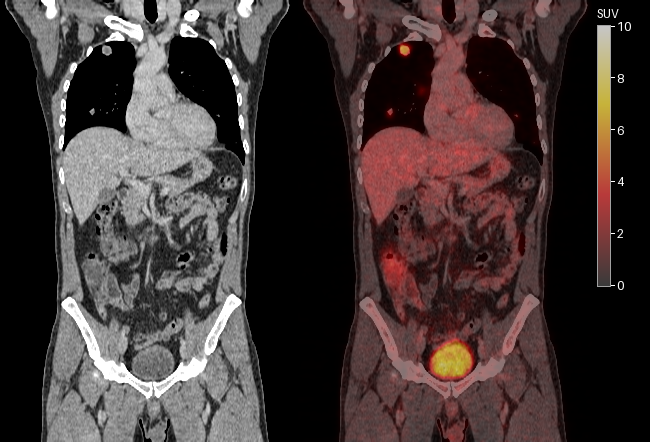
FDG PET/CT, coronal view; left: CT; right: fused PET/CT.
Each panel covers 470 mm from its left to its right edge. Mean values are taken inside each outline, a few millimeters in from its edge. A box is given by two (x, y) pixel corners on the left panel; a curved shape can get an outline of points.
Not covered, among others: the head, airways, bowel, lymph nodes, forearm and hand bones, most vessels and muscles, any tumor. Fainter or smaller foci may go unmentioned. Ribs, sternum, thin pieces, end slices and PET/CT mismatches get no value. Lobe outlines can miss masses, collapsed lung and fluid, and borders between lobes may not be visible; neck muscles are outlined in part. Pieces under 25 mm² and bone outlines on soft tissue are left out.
The plane lies in the middle of the trunk.
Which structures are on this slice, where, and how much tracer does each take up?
[{"structure": "bladder", "location": "(132, 346)-(173, 379)", "uptake": "SUV up to 8.1 here"}, {"structure": "gallbladder", "location": "(98, 187)-(115, 203)", "uptake": "mean SUV 0.9, well below the liver"}, {"structure": "liver", "location": "(62, 127)-(199, 224)", "uptake": "mean SUV 2.3"}, {"structure": "lower lobe of the left lung", "location": "(226, 142)-(243, 164)"}, {"structure": "lower lobe of the right lung", "location": "outline (78, 122) (96, 122) (97, 124) (101, 124) (83, 126) (64, 143) (65, 127) (77, 124)"}, {"structure": "middle lobe of the right lung", "location": "(65, 94)-(126, 130)", "uptake": "mean SUV 0.3, well below the liver"}, {"structure": "upper lobe of the left lung", "location": "(169, 37)-(239, 141)", "uptake": "mean SUV 0.4, well below the liver"}, {"structure": "upper lobe of the right lung", "location": "(67, 41)-(134, 96)", "uptake": "mean SUV 0.3, well below the liver"}, {"structure": "pancreas", "location": "(122, 187)-(144, 224) and (156, 176)-(194, 196)", "uptake": "mean SUV 1.7, below the liver"}, {"structure": "stomach with its contents", "location": "(191, 155)-(212, 183)", "uptake": "mean SUV 1.9, below the liver"}, {"structure": "left lobe of the thyroid", "location": "(157, 0)-(165, 20)", "uptake": "mean SUV 0.9, well below the liver"}, {"structure": "right lobe of the thyroid", "location": "(131, 0)-(144, 20)", "uptake": "mean SUV 1.3, below the liver"}, {"structure": "heart muscle", "location": "outline (181, 101) (197, 103) (209, 110) (216, 125) (216, 136) (209, 147) (204, 149) (185, 147) (170, 138) (164, 118) (174, 118) (180, 136) (189, 142) (204, 144) (210, 138) (210, 122) (200, 109) (185, 108) (175, 115) (171, 105)", "uptake": "mean SUV 1.5, below the liver"}, {"structure": "right atrium", "location": "(125, 96)-(157, 141)", "uptake": "mean SUV 1.6, below the liver"}, {"structure": "left ventricle", "location": "(165, 107)-(209, 143)", "uptake": "mean SUV 1.6, below the liver"}, {"structure": "right ventricle", "location": "(149, 118)-(179, 147)", "uptake": "mean SUV 1.8, below the liver"}, {"structure": "aorta", "location": "(134, 49)-(166, 111)", "uptake": "mean SUV 1.6, below the liver"}, {"structure": "left external iliac artery", "location": "(180, 337)-(185, 344)"}, {"structure": "right iliac artery", "location": "(120, 326)-(127, 334)"}, {"structure": "left external iliac or femoral vein", "location": "(179, 345)-(187, 359)"}, {"structure": "right external iliac vein", "location": "(118, 335)-(127, 353)", "uptake": "mean SUV 1.2, below the liver"}, {"structure": "portal or splenic vein", "location": "outline (121, 170) (127, 170) (127, 177) (130, 180) (149, 185) (148, 194) (144, 194) (132, 184) (126, 183) (119, 173) and (160, 187)-(168, 194)", "uptake": "mean SUV 1.6, below the liver"}, {"structure": "pulmonary artery", "location": "(155, 73)-(174, 98)", "uptake": "mean SUV 1.6, below the liver"}, {"structure": "left gluteus medius", "location": "(230, 317)-(244, 353)", "uptake": "mean SUV 0.7"}, {"structure": "right gluteus medius", "location": "(53, 326)-(69, 368)", "uptake": "mean SUV 0.7"}, {"structure": "left gluteus minimus", "location": "(221, 315)-(235, 360)", "uptake": "mean SUV 0.7"}, {"structure": "right gluteus minimus", "location": "(67, 315)-(82, 357)", "uptake": "mean SUV 0.7"}, {"structure": "left iliopsoas muscle", "location": "(185, 305)-(221, 353) and (204, 373)-(225, 398)", "uptake": "mean SUV 0.8"}, {"structure": "right iliopsoas muscle", "location": "(83, 311)-(117, 359) and (81, 384)-(99, 405)", "uptake": "mean SUV 0.8"}, {"structure": "left acetabulum and pubis", "location": "outline (193, 358) (199, 361) (202, 360) (200, 372) (191, 375) (187, 379) (177, 379) (160, 396) (156, 396) (154, 382) (160, 382) (174, 373) (181, 361) (183, 365) (187, 365)", "uptake": "mean SUV 1.6"}, {"structure": "left iliac bone", "location": "outline (230, 294) (234, 294) (240, 302) (229, 313) (212, 351) (207, 355) (205, 353) (205, 341) (208, 333) (221, 316) (224, 302)", "uptake": "mean SUV 1.5"}, {"structure": "right iliac bone, acetabulum and pubis", "location": "outline (68, 296) (76, 303) (80, 314) (91, 331) (96, 341) (99, 357) (105, 361) (111, 360) (116, 365) (123, 363) (130, 375) (142, 382) (150, 382) (151, 394) (148, 398) (127, 381) (116, 381) (105, 377) (91, 357) (83, 333) (79, 329) (76, 320) (62, 306) (62, 302)", "uptake": "mean SUV 1.4"}, {"structure": "left clavicle", "location": "(185, 9)-(198, 21)", "uptake": "mean SUV 0.4"}, {"structure": "right clavicle", "location": "(105, 15)-(141, 38)", "uptake": "mean SUV 0.6"}, {"structure": "right femur", "location": "(93, 371)-(97, 377)"}, {"structure": "left humerus", "location": "(238, 0)-(252, 18)"}, {"structure": "right humerus", "location": "(41, 0)-(55, 18)"}, {"structure": "right ribs", "location": "(106, 32)-(123, 42) and (86, 47)-(92, 55) and (70, 64)-(76, 72) and (64, 81)-(68, 91) and (61, 99)-(64, 109) and (60, 116)-(64, 126) and (59, 137)-(63, 147) and (59, 169)-(63, 183) and (62, 202)-(66, 211)"}, {"structure": "left ribs", "location": "(180, 26)-(196, 36) and (210, 39)-(215, 48) and (226, 58)-(231, 68) and (232, 75)-(237, 85) and (237, 94)-(240, 106) and (238, 116)-(242, 128) and (243, 140)-(248, 153) and (240, 180)-(245, 199)"}]
Focal uptake in the right lung field, in or next to the upper lobe of the right lung, at (100, 43)-(111, 55): SUV up to 6.1 here.